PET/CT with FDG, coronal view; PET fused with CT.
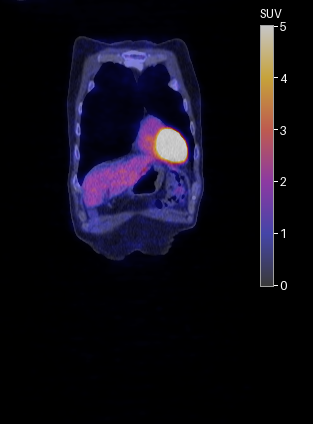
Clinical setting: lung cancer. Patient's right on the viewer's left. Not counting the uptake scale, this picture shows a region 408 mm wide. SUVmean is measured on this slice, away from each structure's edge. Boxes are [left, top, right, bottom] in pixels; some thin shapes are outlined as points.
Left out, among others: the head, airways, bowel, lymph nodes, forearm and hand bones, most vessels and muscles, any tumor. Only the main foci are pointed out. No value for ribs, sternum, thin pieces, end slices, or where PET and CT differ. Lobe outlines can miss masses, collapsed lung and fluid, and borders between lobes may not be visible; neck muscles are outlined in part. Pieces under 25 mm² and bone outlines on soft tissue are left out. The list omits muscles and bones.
The plane lies in the front part of the trunk.
| Structure | Location | Uptake |
|---|---|---|
| liver | [81, 154, 153, 205] | SUVmean 1.9 |
| right lower lobe | [77, 167, 89, 183] | - |
| right middle lobe | [79, 111, 141, 166] | SUVmean 0.2 |
| left upper lobe | [138, 66, 193, 158] | SUVmean 0.2 |
| right upper lobe | [82, 62, 142, 112] | SUVmean 0.2 |
| stomach | [127, 163, 163, 196] | SUVmean 0.5 |
| myocardium | [163, 131, 186, 158] | peak above SUV 5, the top of the scale |
| left ventricle | [171, 137, 182, 155] | - |
| right ventricle | [135, 114, 170, 158] | SUVmean 3.1 |